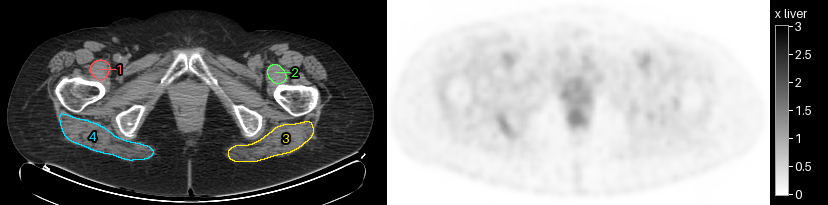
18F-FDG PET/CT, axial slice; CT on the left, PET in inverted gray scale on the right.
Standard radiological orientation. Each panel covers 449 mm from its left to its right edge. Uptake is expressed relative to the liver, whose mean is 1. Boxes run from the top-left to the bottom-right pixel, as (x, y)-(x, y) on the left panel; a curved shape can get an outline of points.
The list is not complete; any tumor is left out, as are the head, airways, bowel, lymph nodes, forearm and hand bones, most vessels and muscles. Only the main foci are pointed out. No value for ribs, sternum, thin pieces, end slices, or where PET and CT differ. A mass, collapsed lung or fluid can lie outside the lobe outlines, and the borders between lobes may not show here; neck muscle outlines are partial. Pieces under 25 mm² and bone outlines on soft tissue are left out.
The slice passes through the pelvis.
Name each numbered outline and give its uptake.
1: right iliopsoas, mean uptake 0.5 times the liver's
2: left iliopsoas, mean uptake 0.5 times the liver's
3: left gluteus maximus, mean uptake 0.3 times the liver's
4: right gluteus maximus, mean uptake 0.3 times the liver's
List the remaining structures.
Right femoral artery: (113, 54)-(120, 60)
Left ischium: (232, 105)-(261, 137); mean uptake 0.4 times the liver's
Left pubic bone: (189, 52)-(219, 91); mean uptake 0.6 times the liver's
Right ischium: (116, 105)-(144, 137); mean uptake 0.5 times the liver's
Right pubic bone: (160, 52)-(187, 85); mean uptake 0.5 times the liver's
Left femur: (274, 84)-(318, 115); mean uptake 0.3 times the liver's
Right femur: (56, 77)-(105, 111); mean uptake 0.3 times the liver's